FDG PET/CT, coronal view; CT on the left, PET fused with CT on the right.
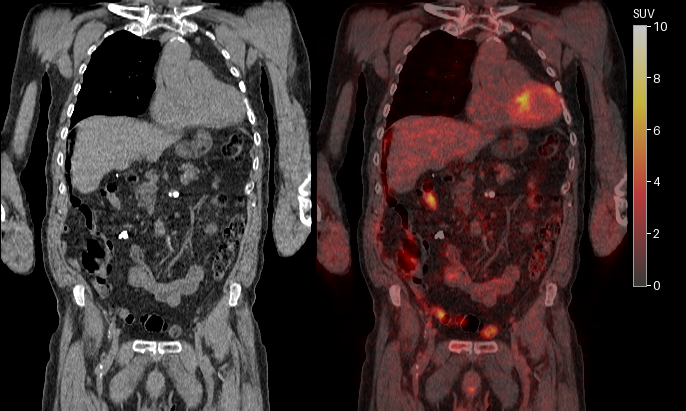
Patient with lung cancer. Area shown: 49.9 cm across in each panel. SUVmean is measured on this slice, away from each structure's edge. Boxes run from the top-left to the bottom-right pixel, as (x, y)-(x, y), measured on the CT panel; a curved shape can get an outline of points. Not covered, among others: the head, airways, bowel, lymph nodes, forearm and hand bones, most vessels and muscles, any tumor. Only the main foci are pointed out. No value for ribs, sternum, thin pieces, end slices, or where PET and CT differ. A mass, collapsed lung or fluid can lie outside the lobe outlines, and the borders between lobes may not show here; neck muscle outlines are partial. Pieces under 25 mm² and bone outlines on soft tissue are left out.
The plane lies in the middle of the trunk.
Structures:
Liver: (70, 116)-(182, 192); SUVmean about 1.9
Right lower lobe: outline (82, 88) (102, 99) (108, 105) (117, 109) (126, 109) (135, 113) (135, 115) (94, 113) (93, 115) (82, 117) (71, 127) (71, 116) (76, 106) (77, 96); SUVmean about 0.3
Right middle lobe: (82, 83)-(154, 113); SUVmean about 0.5
Right upper lobe: (83, 32)-(159, 85); SUVmean about 0.5
Pancreas: (135, 180)-(156, 211) and (181, 163)-(199, 181); SUVmean about 1.4
Stomach: (175, 131)-(212, 159); SUVmean about 1.0
Myocardium: (195, 84)-(243, 125); SUVmean about 4.1
Right atrium: (150, 90)-(182, 127); SUVmean about 1.6
Left ventricle: (216, 92)-(237, 117); SUVmean about 2.2
Right ventricle: (173, 107)-(219, 127); SUVmean about 1.5
Aorta: (159, 39)-(194, 104); SUVmean about 1.4
Left external iliac or femoral artery: (197, 323)-(203, 335)
Right external iliac or femoral artery: (108, 321)-(114, 341)
Left external iliac or femoral vein: (194, 332)-(201, 356)
Right external iliac or femoral vein: (110, 328)-(119, 354)
Portal and splenic vein: (145, 171)-(157, 181) and (181, 178)-(187, 185) and (136, 156)-(140, 159)
Junction of the right ventricular outflow tract and the main pulmonary artery: (185, 60)-(220, 91); SUVmean about 1.2
Left iliopsoas: (204, 291)-(229, 357); SUVmean about 1.3
Right iliopsoas: (82, 302)-(103, 350); SUVmean about 1.3
Left pubic bone: (158, 342)-(180, 354); SUVmean about 1.7
Left ilium: (229, 283)-(240, 305); SUVmean about 1.5
Right pubic bone: (133, 340)-(154, 352); SUVmean about 2.5
Right ilium: (73, 285)-(83, 305); SUVmean about 1.8
Left clavicle: (174, 8)-(199, 20)
Right clavicle: (108, 4)-(148, 23); SUVmean about 1.2
Left humerus: (299, 175)-(310, 196); SUVmean about 0.9
Sternum: (143, 13)-(180, 33)
Right ribs: (124, 24)-(134, 33) and (104, 32)-(112, 37) and (88, 47)-(95, 53) and (80, 64)-(85, 72) and (74, 84)-(79, 95) and (68, 105)-(73, 117) and (61, 128)-(67, 138) and (57, 152)-(62, 164) and (59, 182)-(62, 192)
Left ribs: (192, 24)-(196, 31) and (206, 32)-(213, 38) and (221, 51)-(228, 59) and (230, 68)-(237, 76) and (239, 83)-(243, 91) and (247, 111)-(253, 123) and (254, 133)-(259, 145) and (253, 158)-(257, 168) and (246, 182)-(252, 192)
Further areas of uptake in the abdomen or pelvis: (110, 193)-(118, 205), (166, 327)-(179, 337) and (121, 310)-(128, 320); brightest of these: peak SUV 6.8 in this picture.